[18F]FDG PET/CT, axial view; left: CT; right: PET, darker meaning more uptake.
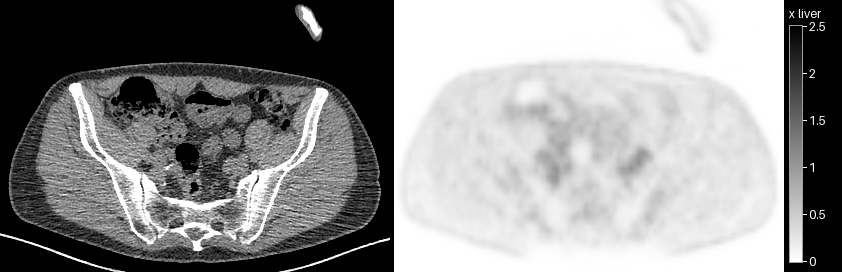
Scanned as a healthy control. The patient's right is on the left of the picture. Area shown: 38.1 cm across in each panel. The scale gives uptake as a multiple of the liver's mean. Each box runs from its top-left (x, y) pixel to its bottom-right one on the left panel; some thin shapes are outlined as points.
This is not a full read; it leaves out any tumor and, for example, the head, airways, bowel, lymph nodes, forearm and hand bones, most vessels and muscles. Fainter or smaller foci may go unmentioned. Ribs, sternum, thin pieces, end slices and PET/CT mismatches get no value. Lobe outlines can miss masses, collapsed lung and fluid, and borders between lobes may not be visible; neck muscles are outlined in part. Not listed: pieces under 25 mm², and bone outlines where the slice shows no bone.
Pelvic level.
Right iliac artery at (144, 152) to (156, 160). Left iliac vein: (229, 156) to (248, 171). Right iliac vein at (150, 153) to (165, 166). Left deep back muscles: (210, 236) to (231, 248). Right deep back muscles (161, 232) to (189, 246): mean uptake 0.2 times the liver's. The left gluteus maximus is at outline (331, 198) (340, 199) (339, 208) (333, 215) (287, 235) (273, 245) (261, 245) (267, 230) (281, 216), mean uptake 0.2 times the liver's. The right gluteus maximus is at outline (46, 187) (76, 196) (114, 216) (133, 235) (136, 243) (124, 243) (61, 214) (47, 200), mean uptake 0.2 times the liver's. The left gluteus medius is at outline (340, 115) (345, 119) (350, 136) (353, 164) (350, 180) (342, 188) (304, 198) (274, 214) (272, 210) (278, 196) (324, 154) (331, 141) (335, 118), mean uptake 0.2 times the liver's. The right gluteus medius is at (38, 112) to (119, 209), mean uptake 0.3 times the liver's. The left gluteus minimus is at outline (326, 102) (336, 110) (326, 149) (310, 168) (292, 175) (292, 170) (314, 149) (318, 119), mean uptake 0.2 times the liver's. The right gluteus minimus is at outline (66, 99) (71, 101) (76, 116) (80, 141) (102, 167) (103, 174) (73, 151) (63, 123), mean uptake 0.3 times the liver's. Left iliopsoas, (244, 98) to (311, 166), mean uptake 0.3 times the liver's. Right iliopsoas, (90, 102) to (153, 164), mean uptake 0.3 times the liver's. Left ilium, outline (317, 89) (325, 89) (328, 95) (317, 119) (313, 149) (283, 176) (262, 231) (244, 245) (240, 236) (244, 232) (257, 173) (285, 161) (298, 148), mean uptake 0.4 times the liver's. Right ilium outline (77, 82) (91, 112) (97, 141) (118, 162) (139, 173) (143, 208) (153, 243) (146, 243) (130, 229) (109, 170) (87, 151) (81, 141) (80, 116) (69, 91) (69, 85): mean uptake 0.4 times the liver's. Sacrum (143, 175) to (256, 249): mean uptake 0.3 times the liver's.